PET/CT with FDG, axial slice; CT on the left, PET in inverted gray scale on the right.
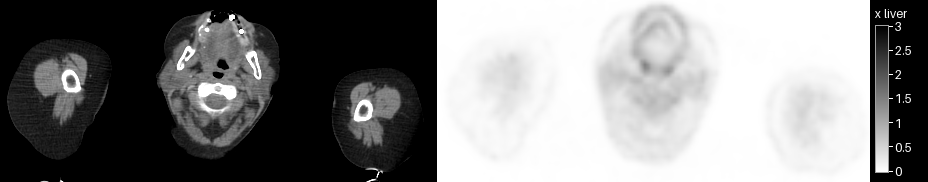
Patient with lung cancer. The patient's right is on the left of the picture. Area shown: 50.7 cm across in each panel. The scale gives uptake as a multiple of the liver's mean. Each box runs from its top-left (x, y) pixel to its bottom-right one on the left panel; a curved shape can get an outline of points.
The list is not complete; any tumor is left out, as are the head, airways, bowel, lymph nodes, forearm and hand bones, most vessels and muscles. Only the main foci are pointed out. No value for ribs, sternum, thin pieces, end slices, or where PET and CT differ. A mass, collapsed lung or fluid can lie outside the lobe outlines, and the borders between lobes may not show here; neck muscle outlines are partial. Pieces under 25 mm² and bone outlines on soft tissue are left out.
Level of the upper cervical spine.
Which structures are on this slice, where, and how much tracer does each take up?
On this slice:
- Left humerus: (354, 99) to (372, 121); mean uptake 0.5 times the liver's
- Right humerus: (61, 70) to (80, 92); mean uptake 0.4 times the liver's
- Cervical vertebrae (parts of two levels): (198, 83) to (207, 95) and (205, 83) to (233, 96) and (228, 87) to (235, 98) and (201, 104) to (222, 113)